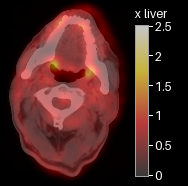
FDG PET/CT, axial slice; fused image.
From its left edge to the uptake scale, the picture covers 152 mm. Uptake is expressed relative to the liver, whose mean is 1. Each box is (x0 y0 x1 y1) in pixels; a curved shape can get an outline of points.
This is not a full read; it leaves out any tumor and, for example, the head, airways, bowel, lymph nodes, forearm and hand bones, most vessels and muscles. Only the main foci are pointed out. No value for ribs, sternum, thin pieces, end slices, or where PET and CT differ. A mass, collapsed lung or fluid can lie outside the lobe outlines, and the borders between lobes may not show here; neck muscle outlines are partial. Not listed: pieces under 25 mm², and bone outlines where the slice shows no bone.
Level of the upper cervical spine.
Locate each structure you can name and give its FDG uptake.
Anatomy and uptake:
- Cervical vertebra: (36 85 83 128); mean uptake 0.6 times the liver's
There is a focus of increased uptake at the level of the upper neck, right of the midline, in front of the spine (peak uptake 1.7 times the liver's mean), at (50 61 57 68).